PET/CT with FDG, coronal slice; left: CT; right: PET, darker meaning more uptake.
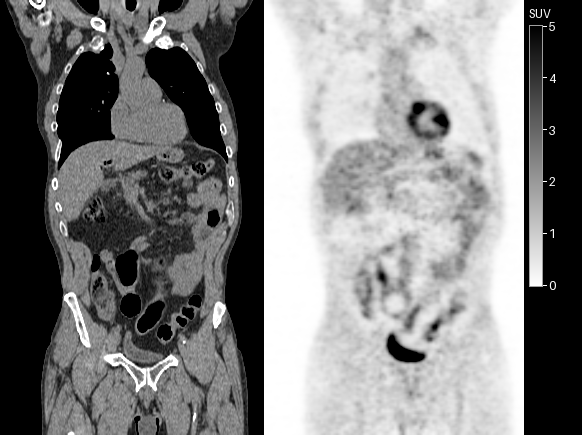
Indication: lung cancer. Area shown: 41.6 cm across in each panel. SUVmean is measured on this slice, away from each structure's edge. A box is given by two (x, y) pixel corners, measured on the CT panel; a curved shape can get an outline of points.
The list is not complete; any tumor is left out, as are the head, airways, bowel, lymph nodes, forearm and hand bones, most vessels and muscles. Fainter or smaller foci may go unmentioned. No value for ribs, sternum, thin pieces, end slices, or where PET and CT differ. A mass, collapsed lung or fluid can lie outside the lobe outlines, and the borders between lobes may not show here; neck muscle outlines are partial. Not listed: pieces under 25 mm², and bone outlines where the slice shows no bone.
The plane lies in the middle of the trunk.
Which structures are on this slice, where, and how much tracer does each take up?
The bladder is at (123, 341)-(162, 363), peak above the display maximum of SUV 5. Liver, (58, 141)-(166, 220), mean SUV 1.9. The lower lobe of the left lung is at (217, 150)-(227, 158). Lower lobe of the right lung, outline (82, 129) (105, 131) (113, 138) (110, 140) (85, 141) (81, 145) (76, 145) (58, 166) (62, 139) (70, 133) (81, 131), mean SUV 0.4. Middle lobe of the right lung (56, 92)-(116, 140): mean SUV 0.5. Upper lobe of the left lung, (146, 49)-(224, 151), mean SUV 0.5. Upper lobe of the right lung (61, 45)-(117, 95): mean SUV 0.5. The pancreas is at (121, 171)-(145, 201), mean SUV 1.7. Stomach with its contents, (156, 146)-(182, 162), mean SUV 2.4. Left lobe of the thyroid: (132, 15)-(136, 25). Right lobe of the thyroid, (116, 4)-(131, 25), mean SUV 0.9. The heart muscle is at (143, 101)-(187, 143), mean SUV 3.4. Right atrium, (109, 97)-(134, 140), mean SUV 1.4. Left ventricle (152, 107)-(181, 140) and (144, 109)-(150, 115): mean SUV 3.0. Right ventricle (129, 116)-(147, 141): mean SUV 1.4. The aorta is at (120, 56)-(145, 111), mean SUV 1.4. Left iliac or femoral artery at (179, 334)-(187, 344). Right iliac artery: (114, 324)-(119, 335). Left external iliac or femoral vein at (178, 341)-(186, 357). The right iliac or femoral vein is at (111, 334)-(119, 350). Pulmonary trunk, (141, 77)-(161, 102), mean SUV 1.2. Right gluteus medius (54, 321)-(66, 350): mean SUV 0.9. Right gluteus minimus (68, 309)-(76, 346): mean SUV 0.9. The left iliopsoas muscle is at (186, 313)-(214, 383), mean SUV 0.9. Right iliopsoas muscle (82, 313)-(110, 351) and (73, 373)-(96, 396): mean SUV 0.9. The left pubis is at (148, 354)-(177, 389), mean SUV 1.3. Left iliac bone, (212, 302)-(224, 327), mean SUV 1.2. The right pubis is at outline (115, 352) (120, 352) (135, 366) (144, 367) (145, 383) (137, 391) (135, 389) (136, 382) (126, 367) (112, 365) (105, 359) (107, 354) (114, 354), mean SUV 1.4. Right iliac bone, outline (68, 292) (73, 292) (75, 296) (81, 320) (86, 330) (88, 346) (85, 346) (82, 342) (76, 327) (73, 311) (64, 299) (65, 294), mean SUV 1.1. Left clavicle, (143, 17)-(164, 42), mean SUV 1.6. The right clavicle is at (90, 17)-(104, 31), mean SUV 0.7. The right femur is at (67, 431)-(73, 434). Right humerus (29, 0)-(44, 8) and (40, 13)-(50, 25): mean SUV 0.8. The right ribs are at (92, 37)-(101, 50) and (76, 47)-(81, 53) and (65, 64)-(70, 72) and (56, 84)-(62, 93) and (52, 105)-(57, 111) and (52, 122)-(56, 130) and (54, 148)-(59, 158) and (52, 178)-(56, 188) and (56, 202)-(60, 211) and (60, 221)-(67, 233). The left ribs are at (159, 37)-(172, 48) and (181, 43)-(186, 50) and (197, 62)-(202, 72) and (208, 84)-(213, 93) and (215, 103)-(220, 111) and (220, 124)-(224, 134) and (225, 146)-(231, 156) and (229, 176)-(232, 186) and (229, 202)-(233, 216).
Further areas of uptake in the abdomen or pelvis: (115, 272)-(120, 280) and (168, 322)-(173, 329); highest among them: peak above the display maximum of SUV 5.